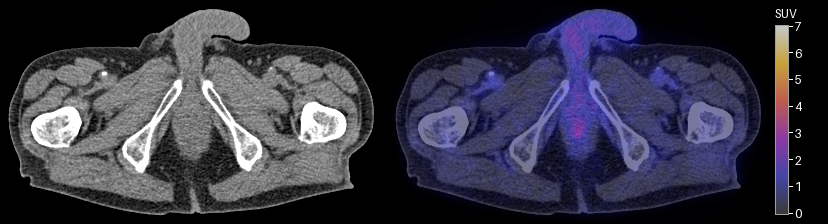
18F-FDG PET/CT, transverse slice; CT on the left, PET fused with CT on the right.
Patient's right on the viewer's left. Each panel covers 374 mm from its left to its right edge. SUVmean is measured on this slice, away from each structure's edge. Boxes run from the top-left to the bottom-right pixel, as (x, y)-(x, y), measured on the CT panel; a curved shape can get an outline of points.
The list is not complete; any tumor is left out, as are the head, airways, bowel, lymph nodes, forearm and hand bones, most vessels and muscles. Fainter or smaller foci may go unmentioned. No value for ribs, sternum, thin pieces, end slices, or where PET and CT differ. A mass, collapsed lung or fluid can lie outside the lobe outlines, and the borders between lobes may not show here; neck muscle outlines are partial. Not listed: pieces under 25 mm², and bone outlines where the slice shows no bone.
Pelvis.
[{"structure": "left gluteus maximus", "location": "(212, 150)-(339, 201)", "uptake": "SUVmean 0.5"}, {"structure": "right gluteus maximus", "location": "(46, 154)-(171, 199)", "uptake": "SUVmean 0.5"}, {"structure": "left iliopsoas", "location": "(297, 96)-(307, 104)"}, {"structure": "right iliopsoas", "location": "(71, 97)-(84, 109)"}, {"structure": "left inferior pubic (ischiopubic) ramus and ischium", "location": "outline (202, 80) (211, 83) (234, 122) (259, 140) (261, 155) (250, 169) (243, 169) (238, 163) (234, 139) (203, 93)", "uptake": "SUVmean 0.7"}, {"structure": "right inferior pubic (ischiopubic) ramus and ischium", "location": "outline (175, 80) (181, 80) (181, 90) (156, 123) (150, 137) (147, 164) (142, 172) (138, 172) (123, 153) (123, 145) (151, 121)", "uptake": "SUVmean 0.6"}, {"structure": "left femur", "location": "(299, 102)-(346, 143)", "uptake": "SUVmean 0.7"}, {"structure": "right femur", "location": "(31, 106)-(80, 147)", "uptake": "SUVmean 0.7"}]